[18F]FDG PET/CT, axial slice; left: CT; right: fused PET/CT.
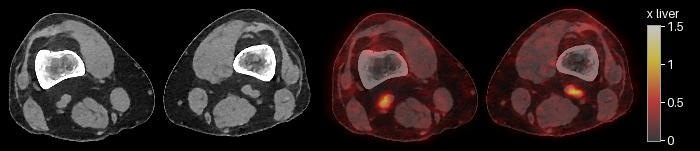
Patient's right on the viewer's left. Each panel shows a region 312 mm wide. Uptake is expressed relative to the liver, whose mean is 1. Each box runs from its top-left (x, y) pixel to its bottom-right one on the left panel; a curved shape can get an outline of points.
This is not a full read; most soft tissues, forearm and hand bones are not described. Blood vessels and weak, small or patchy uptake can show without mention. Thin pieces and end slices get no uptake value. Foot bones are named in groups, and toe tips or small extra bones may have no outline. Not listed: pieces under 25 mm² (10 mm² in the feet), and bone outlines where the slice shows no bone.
Thighs.
Left femur (233, 44) to (275, 80): mean uptake 0.1 times the liver's. Right femur (35, 49) to (85, 87): mean uptake 0.1 times the liver's.